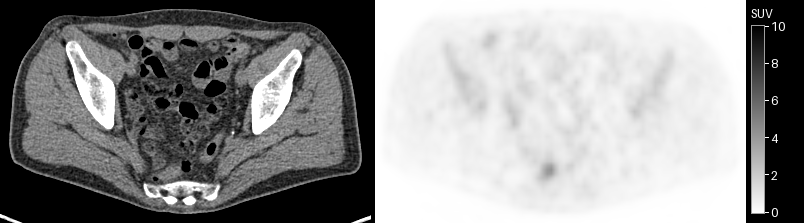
18F-FDG PET/CT, axial view; CT on the left, PET in inverted gray scale on the right.
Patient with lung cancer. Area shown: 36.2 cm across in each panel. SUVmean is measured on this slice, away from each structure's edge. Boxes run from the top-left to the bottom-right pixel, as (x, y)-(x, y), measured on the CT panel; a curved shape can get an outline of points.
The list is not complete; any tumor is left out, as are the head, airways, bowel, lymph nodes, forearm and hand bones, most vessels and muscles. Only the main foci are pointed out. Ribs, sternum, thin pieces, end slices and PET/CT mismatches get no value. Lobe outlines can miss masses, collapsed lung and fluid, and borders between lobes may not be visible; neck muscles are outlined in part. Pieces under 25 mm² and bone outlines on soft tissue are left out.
Pelvic level.
Left external iliac artery at (236, 60)-(246, 74). Right external iliac artery: (128, 54)-(136, 64). Left external iliac vein: (236, 71)-(246, 85). Right external iliac vein at (125, 62)-(135, 76). Left gluteus maximus, outline (336, 125) (341, 137) (340, 158) (323, 164) (285, 168) (236, 195) (225, 195) (225, 185) (251, 160) (276, 146) (310, 137), SUVmean about 0.6. Right gluteus maximus, outline (31, 111) (51, 125) (120, 160) (140, 186) (141, 195) (131, 195) (84, 168) (47, 161) (30, 153) (25, 145) (25, 128), SUVmean about 0.5. Left gluteus medius, (278, 59)-(338, 138), SUVmean about 0.6. Right gluteus medius, (27, 52)-(67, 121), SUVmean about 0.7. Left gluteus minimus outline (311, 54) (317, 55) (318, 61) (309, 98) (289, 121) (279, 125) (298, 90) (305, 60): SUVmean about 0.7. Right gluteus minimus outline (54, 43) (63, 52) (70, 82) (89, 118) (68, 102) (54, 78) (50, 62) (50, 48): SUVmean about 0.7. Left iliopsoas, outline (293, 34) (301, 35) (303, 44) (291, 48) (263, 78) (248, 81) (247, 68) (251, 60), SUVmean about 0.8. Right iliopsoas (67, 29)-(123, 79): SUVmean about 0.8. Left ilium, (251, 49)-(301, 133), SUVmean about 1.5. Right ilium (67, 42)-(115, 128): SUVmean about 1.6. Sacrum, (144, 182)-(218, 204), SUVmean about 0.9.